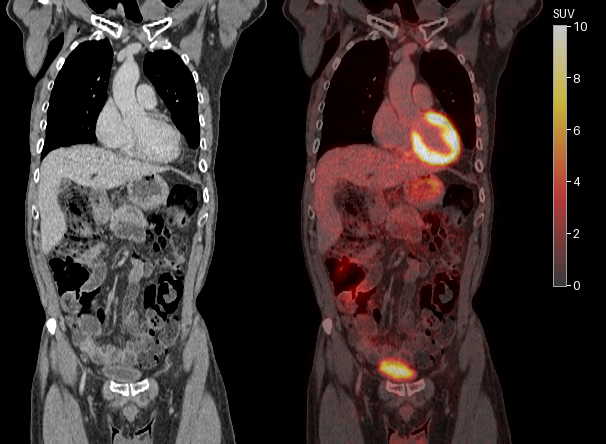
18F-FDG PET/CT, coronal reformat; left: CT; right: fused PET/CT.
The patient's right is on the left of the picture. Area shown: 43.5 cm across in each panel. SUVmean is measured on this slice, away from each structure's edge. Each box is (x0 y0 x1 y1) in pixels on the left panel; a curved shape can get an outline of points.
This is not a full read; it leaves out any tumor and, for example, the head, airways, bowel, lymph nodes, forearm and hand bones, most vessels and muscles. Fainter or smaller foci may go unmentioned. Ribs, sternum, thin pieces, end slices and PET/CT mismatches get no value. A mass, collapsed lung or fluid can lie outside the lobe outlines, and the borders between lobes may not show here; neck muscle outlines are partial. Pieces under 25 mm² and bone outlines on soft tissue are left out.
The plane lies in the middle of the trunk.
Urinary bladder (103 362 140 381): peak SUV 9.7 in this picture. Gallbladder, (57 178 70 192), SUVmean about 1.7, similar to the liver. Liver, outline 77,144 89,144 90,146 103,148 122,157 128,157 129,159 135,159 141,163 164,169 134,175 124,183 111,188 104,188 103,190 102,188 78,184 68,177 62,177 60,183 56,185 56,203 60,206 60,211 64,217 65,231 58,243 54,244 47,252 43,252 42,238 40,237 38,198 40,163 43,157 52,150 70,148, SUVmean about 2.0. Right lower lobe at outline 46,139 86,141 75,141 68,145 53,147 42,156 42,148. Right middle lobe (46 101 104 141): SUVmean about 0.3, well below the liver. Left upper lobe, (143 51 199 147), SUVmean about 0.5, well below the liver. Right upper lobe (49 39 112 106): SUVmean about 0.3, well below the liver. The pancreas is at (109 204 144 228), SUVmean about 2.0, similar to the liver. Stomach, (127 172 168 209) and (89 189 109 222), SUVmean about 3.0, above the liver. Myocardium, outline 149,114 165,116 180,135 180,153 170,162 153,162 139,156 134,151 133,131 140,139 146,153 153,157 170,157 175,151 173,133 164,125 150,123, SUVmean about 9.3, well above the liver. The right atrium is at (95 101 131 147), SUVmean about 1.7, similar to the liver. The left ventricle is at (134 118 174 156), SUVmean about 3.9, above the liver. Right ventricle (117 139 135 154): SUVmean about 2.2, similar to the liver. The aorta is at (112 62 144 125), SUVmean about 1.6, below the liver. The right femoral artery is at (79 373 85 391). The portal and splenic vein is at (90 170 98 173). Pulmonary artery (136 84 155 108): SUVmean about 1.8, similar to the liver. Left iliopsoas (186 333 201 366): SUVmean about 0.5. Right iliopsoas (56 335 75 383): SUVmean about 0.5. Left pubic bone, (130 378 148 394), SUVmean about 1.4. The right pubic bone is at (110 380 127 394), SUVmean about 1.6. The right ilium is at (46 318 55 332). Left clavicle, (143 17 170 40), SUVmean about 0.8. Right clavicle, (91 15 121 36), SUVmean about 0.6. The right humerus is at (38 0 47 5). Right ribs at (89 32 100 40) and (71 41 77 50) and (57 58 63 70) and (48 81 53 89) and (42 103 48 111) and (40 122 45 128) and (37 139 42 151) and (34 169 38 181) and (32 206 37 218). Left ribs at (167 43 170 48) and (182 54 187 63) and (192 71 196 81) and (197 94 201 102) and (199 116 203 126) and (200 139 205 149) and (199 159 205 171) and (204 187 207 201) and (199 214 206 224).